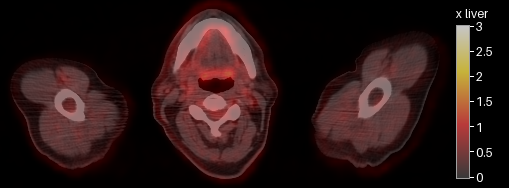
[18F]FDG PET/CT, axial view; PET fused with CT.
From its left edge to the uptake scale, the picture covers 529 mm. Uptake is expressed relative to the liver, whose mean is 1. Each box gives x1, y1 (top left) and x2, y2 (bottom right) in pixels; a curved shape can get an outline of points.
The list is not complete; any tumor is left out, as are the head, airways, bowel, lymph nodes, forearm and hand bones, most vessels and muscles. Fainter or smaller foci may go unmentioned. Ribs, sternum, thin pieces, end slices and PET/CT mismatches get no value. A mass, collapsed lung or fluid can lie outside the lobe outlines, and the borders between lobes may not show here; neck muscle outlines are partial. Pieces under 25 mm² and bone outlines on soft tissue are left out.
Level of the middle cervical spine.
[{"structure": "left humerus", "location": "x1=358 y1=78 x2=390 y2=118", "uptake": "mean uptake 0.3 times the liver's"}, {"structure": "right humerus", "location": "x1=55 y1=89 x2=84 y2=121", "uptake": "mean uptake 0.4 times the liver's"}, {"structure": "cervical vertebrae (parts of two levels)", "location": "x1=204 y1=95 x2=224 y2=110 and x1=226 y1=105 x2=238 y2=114 and x1=190 y1=106 x2=203 y2=114 and outline 192,110 204,115 212,122 238,110 238,115 234,119 227,119 221,123 217,128 219,135 215,136 212,135 210,126 204,120 192,115 190,111"}]